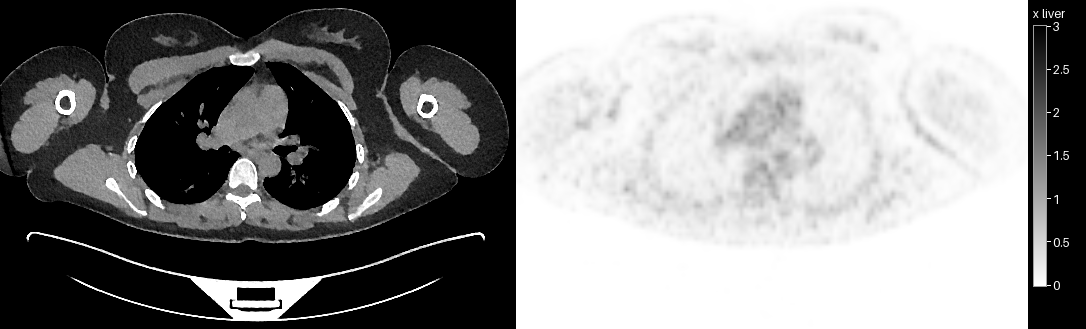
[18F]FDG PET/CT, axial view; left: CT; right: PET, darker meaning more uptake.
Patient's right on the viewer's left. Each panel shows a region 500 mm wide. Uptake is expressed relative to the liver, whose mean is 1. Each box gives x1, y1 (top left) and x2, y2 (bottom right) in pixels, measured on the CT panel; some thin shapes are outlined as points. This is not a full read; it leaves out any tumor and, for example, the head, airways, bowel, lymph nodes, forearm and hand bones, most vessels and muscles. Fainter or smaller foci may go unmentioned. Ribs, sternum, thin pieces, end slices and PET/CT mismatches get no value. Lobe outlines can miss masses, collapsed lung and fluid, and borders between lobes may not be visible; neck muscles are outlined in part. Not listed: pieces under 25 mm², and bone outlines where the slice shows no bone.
The slice passes through the chest.
[{"structure": "lower lobe of the left lung", "location": "x1=264 y1=162 x2=349 y2=210", "uptake": "about 0.2 x liver"}, {"structure": "lower lobe of the right lung", "location": "x1=136 y1=151 x2=237 y2=204", "uptake": "about 0.2 x liver"}, {"structure": "upper lobe of the left lung", "location": "x1=269 y1=62 x2=357 y2=174", "uptake": "about 0.2 x liver"}, {"structure": "upper lobe of the right lung", "location": "x1=135 y1=65 x2=252 y2=167", "uptake": "about 0.2 x liver"}, {"structure": "aorta", "location": "x1=258 y1=154 x2=281 y2=177 and x1=235 y1=97 x2=255 y2=116", "uptake": "about 0.7 x liver"}, {"structure": "pulmonary artery", "location": "x1=258 y1=87 x2=287 y2=128 and x1=209 y1=132 x2=248 y2=146 and x1=294 y1=153 x2=302 y2=163", "uptake": "about 0.8 x liver"}, {"structure": "left paraspinal muscles", "location": "x1=248 y1=204 x2=282 y2=223", "uptake": "about 0.3 x liver"}, {"structure": "right paraspinal muscles", "location": "x1=208 y1=201 x2=239 y2=222", "uptake": "about 0.3 x liver"}, {"structure": "left humerus", "location": "x1=418 y1=94 x2=438 y2=118", "uptake": "about 0.3 x liver"}, {"structure": "right humerus", "location": "x1=55 y1=89 x2=74 y2=114", "uptake": "about 0.2 x liver"}, {"structure": "left scapula", "location": "x1=350 y1=191 x2=381 y2=219"}, {"structure": "right scapula", "location": "x1=106 y1=178 x2=145 y2=214"}, {"structure": "sternum", "location": "x1=230 y1=52 x2=258 y2=64"}, {"structure": "vertebra", "location": "x1=229 y1=160 x2=257 y2=188 and x1=227 y1=194 x2=258 y2=210", "uptake": "about 0.8 x liver"}, {"structure": "right ribs", "location": "x1=141 y1=101 x2=160 y2=122 and x1=127 y1=137 x2=136 y2=152 and x1=127 y1=161 x2=136 y2=177 and x1=146 y1=189 x2=163 y2=208"}, {"structure": "left ribs", "location": "x1=338 y1=101 x2=354 y2=125 and x1=357 y1=144 x2=364 y2=162 and x1=349 y1=172 x2=357 y2=188 and x1=317 y1=198 x2=337 y2=216"}]